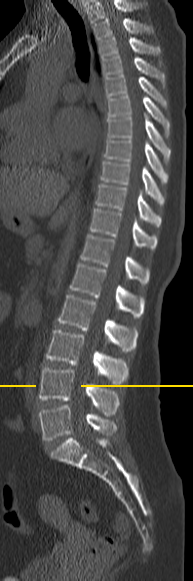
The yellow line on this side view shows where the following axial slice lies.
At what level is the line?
The slice is at L4.
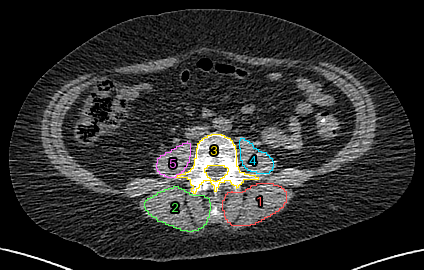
Transverse CT slice, soft-tissue window.
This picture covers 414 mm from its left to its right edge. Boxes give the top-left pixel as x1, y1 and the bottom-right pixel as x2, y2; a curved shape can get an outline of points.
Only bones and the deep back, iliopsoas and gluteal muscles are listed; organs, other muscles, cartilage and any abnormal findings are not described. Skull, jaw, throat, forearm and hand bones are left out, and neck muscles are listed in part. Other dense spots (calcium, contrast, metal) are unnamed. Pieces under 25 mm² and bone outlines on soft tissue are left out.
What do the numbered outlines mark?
1: left deep back muscles
2: right deep back muscles
3: L4 vertebra
4: left psoas
5: right psoas